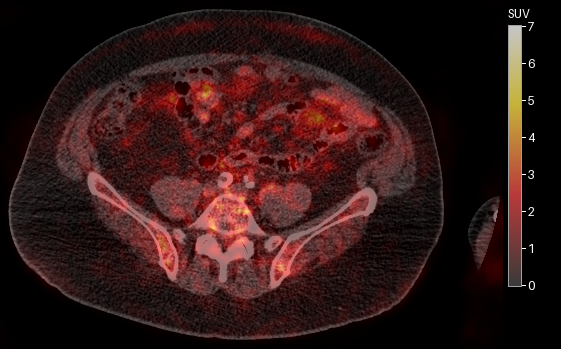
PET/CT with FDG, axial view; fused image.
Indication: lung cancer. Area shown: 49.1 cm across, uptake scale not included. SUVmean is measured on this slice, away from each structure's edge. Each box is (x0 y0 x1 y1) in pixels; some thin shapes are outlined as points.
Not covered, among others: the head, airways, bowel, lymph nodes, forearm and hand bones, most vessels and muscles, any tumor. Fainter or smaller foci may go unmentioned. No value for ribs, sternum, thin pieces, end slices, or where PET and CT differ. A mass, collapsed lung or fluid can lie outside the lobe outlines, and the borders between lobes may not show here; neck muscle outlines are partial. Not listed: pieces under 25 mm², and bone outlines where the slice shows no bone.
Pelvis.
| Structure | Location | Uptake |
|---|---|---|
| left common iliac artery | (243 175 256 187) | - |
| right common iliac artery | (215 173 231 186) | - |
| left common iliac vein | (225 184 248 198) | - |
| right common iliac vein | (202 182 216 197) | - |
| left deep back muscles | (231 261 265 297) | SUVmean about 0.8 |
| right deep back muscles | (182 252 218 292) | SUVmean about 0.9 |
| left gluteus medius | (294 218 365 271) | SUVmean about 1.1 |
| right gluteus medius | outline 92,199 101,199 141,225 153,242 156,255 145,257 115,234 98,217 | SUVmean about 1.0 |
| left psoas | (259 184 308 223) | SUVmean about 1.2 |
| left iliacus | (292 218 318 230) | - |
| right psoas | (152 178 199 217) | SUVmean about 1.1 |
| right iliacus | (132 202 156 218) | - |
| left ilium | outline 364,187 374,190 373,209 310,238 294,256 288,274 272,287 271,265 286,239 293,233 320,224 | SUVmean about 1.7 |
| right ilium | outline 90,171 101,175 136,211 167,231 178,258 174,280 159,264 157,245 145,227 122,209 92,193 88,186 | SUVmean about 2.0 |
| sacrum | (265 236 281 250) and (173 229 185 243) | - |
| vertebra | (194 195 264 234) and outline 211,239 222,255 237,241 247,255 247,258 232,258 225,264 225,280 219,277 220,261 199,252 | SUVmean about 2.2 |